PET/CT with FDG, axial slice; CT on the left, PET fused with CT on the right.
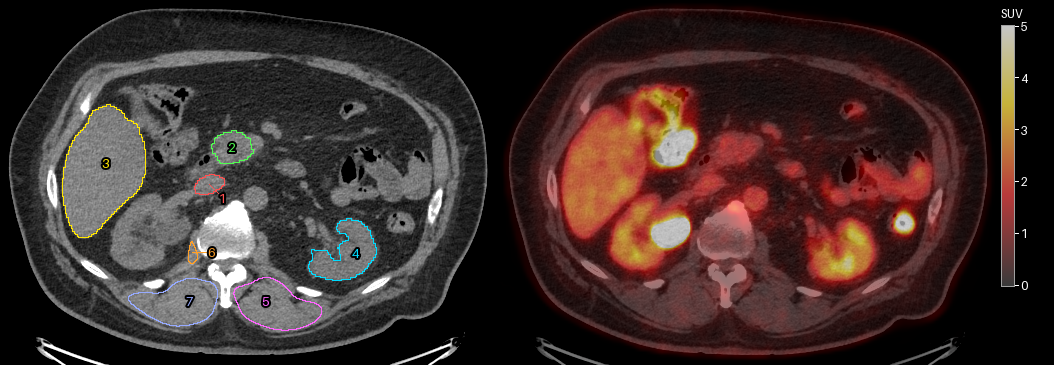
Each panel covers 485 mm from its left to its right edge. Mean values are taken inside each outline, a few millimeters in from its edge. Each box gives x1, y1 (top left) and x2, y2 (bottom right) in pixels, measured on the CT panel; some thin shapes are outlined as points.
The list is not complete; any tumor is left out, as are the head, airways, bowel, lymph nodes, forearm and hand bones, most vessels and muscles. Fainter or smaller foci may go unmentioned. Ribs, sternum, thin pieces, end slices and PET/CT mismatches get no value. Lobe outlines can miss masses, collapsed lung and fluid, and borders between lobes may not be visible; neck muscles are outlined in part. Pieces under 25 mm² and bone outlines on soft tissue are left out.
Abdomen.
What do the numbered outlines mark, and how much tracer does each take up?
1: IVC, mean SUV 1.8
2: pancreas, mean SUV 1.5
3: liver, mean SUV 2.4
4: left kidney, mean SUV 3.0
5: left paraspinal muscles, mean SUV 0.4
6: right psoas muscle
7: right paraspinal muscles, mean SUV 0.5
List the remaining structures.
Right kidney: x1=111 y1=194 x2=164 y2=269; mean SUV 2.6
Aorta: x1=243 y1=186 x2=267 y2=209; mean SUV 1.8
Left psoas muscle: x1=256 y1=235 x2=266 y2=261
Vertebrae (parts of two levels): x1=206 y1=208 x2=250 y2=231 and x1=210 y1=255 x2=225 y2=258 and x1=208 y1=264 x2=216 y2=274 and x1=236 y1=265 x2=245 y2=277 and x1=213 y1=272 x2=239 y2=307; mean SUV 0.6
Right ribs: x1=81 y1=101 x2=87 y2=112 and x1=47 y1=170 x2=56 y2=206 and x1=82 y1=261 x2=106 y2=278 and x1=145 y1=280 x2=162 y2=287
Left ribs: x1=429 y1=189 x2=442 y2=222 and x1=363 y1=277 x2=388 y2=292 and x1=297 y1=287 x2=319 y2=295
On PET there is increased uptake at x1=343 y1=257 x2=351 y2=269, in or next to the left kidney (SUV up to 4.5 here). Increased uptake in or close to the right kidney lies at x1=151 y1=217 x2=189 y2=247; peak above the display maximum of SUV 5.
There is increased uptake outside the named organs at x1=395 y1=214 x2=412 y2=231 (peak above the display maximum of SUV 5). Uptake is also increased at x1=154 y1=111 x2=194 y2=166 (peak above the display maximum of SUV 5).